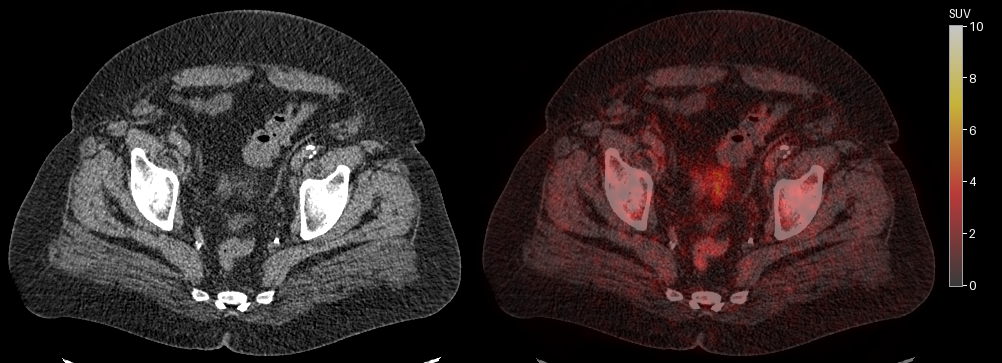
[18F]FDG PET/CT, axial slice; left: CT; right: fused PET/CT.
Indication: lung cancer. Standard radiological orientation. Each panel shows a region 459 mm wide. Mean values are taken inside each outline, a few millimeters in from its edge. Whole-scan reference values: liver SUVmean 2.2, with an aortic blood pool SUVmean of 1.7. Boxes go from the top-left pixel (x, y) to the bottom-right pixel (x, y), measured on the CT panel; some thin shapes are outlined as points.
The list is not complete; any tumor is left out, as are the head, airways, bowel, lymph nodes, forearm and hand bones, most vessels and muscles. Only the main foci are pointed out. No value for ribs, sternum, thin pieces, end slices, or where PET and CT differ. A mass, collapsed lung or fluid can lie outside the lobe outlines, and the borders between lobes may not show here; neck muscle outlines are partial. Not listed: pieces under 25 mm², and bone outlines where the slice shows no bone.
The slice passes through the pelvis.
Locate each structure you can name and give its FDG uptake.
| Structure | Location | Uptake |
|---|---|---|
| left external iliac or femoral artery | (303, 145) to (317, 158) | - |
| right external iliac or femoral artery | (169, 132) to (180, 144) | - |
| left external iliac vein | (290, 152) to (303, 170) | - |
| right external iliac vein | (178, 140) to (191, 154) | - |
| left gluteus maximus | (273, 242) to (414, 318) | mean SUV 0.9 |
| right gluteus maximus | (53, 226) to (191, 313) | mean SUV 0.8 |
| left gluteus medius | (343, 177) to (412, 247) | mean SUV 1.0 |
| right gluteus medius | (72, 162) to (120, 233) | mean SUV 1.2 |
| left gluteus minimus | outline (363, 172) (374, 175) (371, 199) (348, 230) (333, 236) | mean SUV 1.0 |
| right gluteus minimus | outline (106, 155) (114, 159) (121, 181) (145, 222) (133, 221) (107, 190) (104, 184) | mean SUV 1.0 |
| left iliopsoas muscle | (306, 146) to (363, 174) | mean SUV 1.1 |
| right iliopsoas muscle | (126, 131) to (177, 170) | mean SUV 1.1 |
| left iliac bone and acetabulum | (299, 165) to (349, 239) | mean SUV 2.1 |
| right iliac bone and acetabulum | (130, 148) to (178, 230) | mean SUV 1.7 |
| sacrum | (215, 291) to (249, 310) and (256, 291) to (272, 302) and (192, 289) to (208, 301) | mean SUV 1.2 |
There is also increased uptake at (241, 183) to (246, 194) and (240, 172) to (247, 179) (brightest of these: SUV up to 4.9 here).